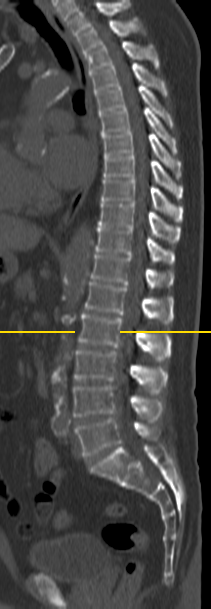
The yellow line on this side view shows where the following axial slice lies.
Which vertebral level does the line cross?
The line runs through the body of L2.
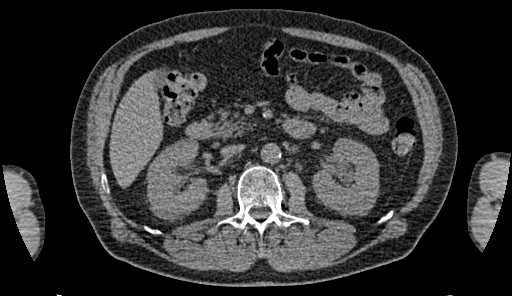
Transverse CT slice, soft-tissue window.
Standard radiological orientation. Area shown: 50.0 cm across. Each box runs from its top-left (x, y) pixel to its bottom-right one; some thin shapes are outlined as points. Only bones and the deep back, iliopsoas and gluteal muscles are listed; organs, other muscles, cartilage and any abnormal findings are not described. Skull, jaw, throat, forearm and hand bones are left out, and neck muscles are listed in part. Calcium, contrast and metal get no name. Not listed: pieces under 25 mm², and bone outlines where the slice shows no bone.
[{"structure": "L2 vertebra", "location": "outline (254, 167) (265, 167) (276, 174) (280, 210) (288, 216) (308, 220) (307, 224) (294, 221) (281, 226) (272, 219) (260, 232) (256, 224) (248, 221) (242, 227) (228, 221) (220, 223) (240, 212) (238, 182) (244, 171)"}, {"structure": "left 12th rib", "location": "(380, 211) to (393, 221)"}, {"structure": "right 11th rib", "location": "(101, 174) to (108, 192)"}, {"structure": "right 12th rib", "location": "(144, 227) to (159, 233)"}, {"structure": "left deep back muscles", "location": "(268, 225) to (348, 269)"}, {"structure": "right deep back muscles", "location": "(169, 228) to (256, 269)"}, {"structure": "left psoas", "location": "(284, 173) to (305, 210)"}, {"structure": "right psoas", "location": "(217, 180) to (233, 213)"}]